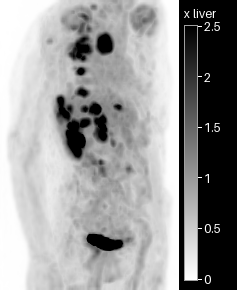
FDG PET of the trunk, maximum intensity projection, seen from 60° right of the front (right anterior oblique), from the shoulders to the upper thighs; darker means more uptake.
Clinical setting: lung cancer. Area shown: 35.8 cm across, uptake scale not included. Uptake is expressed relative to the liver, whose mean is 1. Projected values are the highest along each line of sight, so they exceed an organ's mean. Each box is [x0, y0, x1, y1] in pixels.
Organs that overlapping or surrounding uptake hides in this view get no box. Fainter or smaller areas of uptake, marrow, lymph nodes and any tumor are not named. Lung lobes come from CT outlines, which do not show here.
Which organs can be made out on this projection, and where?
Organs that stand out:
- Left kidney: [84, 99, 111, 148]; peak above the display maximum of 2.5 x liver
- Right kidney: [59, 117, 89, 163]; peak above the display maximum of 2.5 x liver
- Bladder: [85, 234, 133, 250]; peak above the display maximum of 2.5 x liver
Focal uptake in the chest, left of the midline, at [94, 32, 113, 55]: peak above the display maximum of 2.5 x liver. A focus of increased uptake lies over the spine, at [76, 67, 85, 75]; peak above the display maximum of 2.5 x liver. Focal uptake in the chest, left of the midline, at [69, 37, 94, 60]: peak above the display maximum of 2.5 x liver. A focus of increased uptake lies over the spine, at [76, 87, 88, 98]; peak above the display maximum of 2.5 x liver. Focal uptake over the spine, at [81, 104, 88, 113]: peak above the display maximum of 2.5 x liver. Uptake next to a vertebra can come from degenerative change or muscle, though infection, inflammation or a tumor can look alike.
Further areas of uptake project over the abdomen or pelvis at [56, 95, 70, 122], [66, 122, 72, 129], [114, 104, 121, 109] and [88, 104, 93, 115]; highest among them: peak above the display maximum of 2.5 x liver.